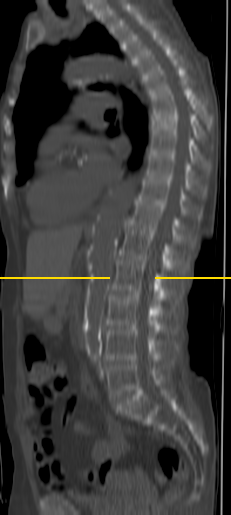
Sagittal CT along the spine; the yellow line, broken over the vertebra, marks the level of the next picture.
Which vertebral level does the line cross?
The slice is at L2.
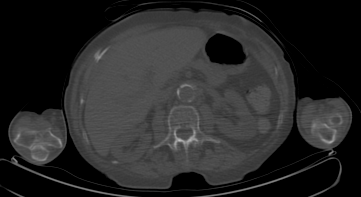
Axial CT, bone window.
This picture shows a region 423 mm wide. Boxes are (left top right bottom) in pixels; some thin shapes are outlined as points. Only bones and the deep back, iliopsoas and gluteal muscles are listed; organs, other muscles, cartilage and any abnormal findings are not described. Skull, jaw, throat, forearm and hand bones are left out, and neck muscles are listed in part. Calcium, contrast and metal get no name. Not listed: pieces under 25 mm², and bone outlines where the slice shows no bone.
L2 at outline 177,106 193,107 198,116 199,130 219,142 205,140 198,143 193,140 188,144 186,152 180,141 175,144 174,149 167,144 154,147 169,133 168,117 171,109. Right rib 11 at (83 132 87 142). Right humerus at (15 129 61 148). The left paraspinal muscles are at (191 145 239 170). The right paraspinal muscles are at (134 151 183 175). Left psoas muscle: (200 106 212 131). Right psoas muscle at (153 112 164 137).